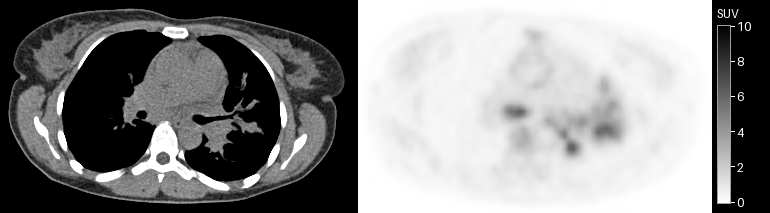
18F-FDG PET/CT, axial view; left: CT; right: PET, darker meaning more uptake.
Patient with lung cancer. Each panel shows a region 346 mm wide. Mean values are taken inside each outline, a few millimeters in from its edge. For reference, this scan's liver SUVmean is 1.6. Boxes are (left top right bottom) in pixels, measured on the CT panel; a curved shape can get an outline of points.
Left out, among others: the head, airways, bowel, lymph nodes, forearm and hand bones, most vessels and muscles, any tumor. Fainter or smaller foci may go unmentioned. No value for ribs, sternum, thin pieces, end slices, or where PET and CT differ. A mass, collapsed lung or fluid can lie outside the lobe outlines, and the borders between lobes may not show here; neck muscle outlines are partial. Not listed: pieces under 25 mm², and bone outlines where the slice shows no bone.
Thoracic level.
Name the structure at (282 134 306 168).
Left scapula.
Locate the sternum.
At (162 27 187 37).
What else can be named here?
Right ribs: (79 40 101 68) and (57 93 62 114) and (59 132 65 149) and (71 161 82 172) and (97 170 123 180)
Right middle lobe: (65 73 132 109); SUVmean 0.4, well below the liver
Left lower lobe: (185 140 269 179); SUVmean 0.6, well below the liver
Pulmonary artery: outline 202,53 210,53 219,63 218,83 212,91 190,95 165,108 138,111 128,108 134,96 155,95 182,86 190,79 194,64; SUVmean 1.2, below the liver
Aorta: (156 52 187 82) and (180 126 201 149); SUVmean 1.3, below the liver
Left ribs: (253 52 273 80) and (280 104 286 126) and (268 146 278 165) and (178 151 183 159) and (189 169 227 188) and (243 175 258 188)
Right deep back muscles: (120 170 156 192); SUVmean 0.8
Right upper lobe: (79 30 170 91); SUVmean 0.4, well below the liver
Vertebra: outline 163,123 176,137 174,159 190,172 190,179 174,170 146,168 140,173 132,173 135,166 151,157 152,135; SUVmean 2.5
Right scapula: (34 117 58 157)
Left deep back muscles: (165 173 201 194); SUVmean 0.7
Left upper lobe: outline 216,35 232,38 249,50 272,81 278,100 279,129 269,152 237,145 227,137 231,132 239,142 256,141 266,133 262,118 256,115 262,100 253,96 242,104 250,90 246,80 248,71 240,71 239,82 230,81 223,59 199,40 202,36 and (223 86 246 110); SUVmean 0.6, well below the liver
Right lower lobe: (62 100 153 171); SUVmean 0.5, well below the liver
Focal uptake in the chest, near the midline, next to the pulmonary artery, at (145 107 172 121): peak SUV 6.3 in this picture. Increased uptake in the left lung field, in or next to the left upper lobe covers (186 98 264 156) (peak SUV 6.2 in this picture). There is a focus of increased uptake in the left lung field, in or next to the left upper lobe (peak SUV 3.1 in this picture), at (242 79 250 93).